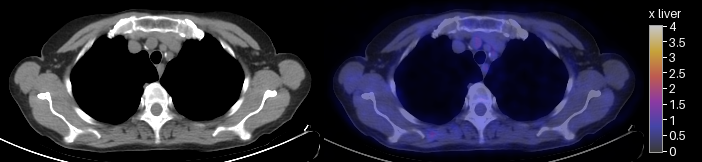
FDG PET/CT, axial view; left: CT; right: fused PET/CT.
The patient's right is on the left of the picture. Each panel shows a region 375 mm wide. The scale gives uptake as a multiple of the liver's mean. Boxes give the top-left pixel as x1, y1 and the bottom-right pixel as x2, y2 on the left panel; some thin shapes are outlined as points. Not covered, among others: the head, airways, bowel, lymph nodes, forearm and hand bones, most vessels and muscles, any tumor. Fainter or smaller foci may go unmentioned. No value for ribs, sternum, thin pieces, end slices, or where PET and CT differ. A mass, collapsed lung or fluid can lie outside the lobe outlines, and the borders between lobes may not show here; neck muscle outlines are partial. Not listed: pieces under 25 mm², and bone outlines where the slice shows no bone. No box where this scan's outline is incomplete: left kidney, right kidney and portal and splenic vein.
Thoracic level.
[{"structure": "left lower lobe", "location": "x1=175 y1=103 x2=228 y2=119"}, {"structure": "left upper lobe", "location": "x1=160 y1=35 x2=242 y2=106", "uptake": "mean uptake 0.2 times the liver's"}, {"structure": "right upper lobe", "location": "x1=72 y1=36 x2=158 y2=123", "uptake": "mean uptake 0.2 times the liver's"}, {"structure": "left deep back muscles", "location": "x1=161 y1=122 x2=185 y2=139", "uptake": "mean uptake 0.6 times the liver's"}, {"structure": "right deep back muscles", "location": "x1=127 y1=122 x2=153 y2=140", "uptake": "mean uptake 0.6 times the liver's"}, {"structure": "left scapula", "location": "outline 267,90 276,93 267,97 261,108 246,119 244,127 249,133 247,138 242,137 233,129 222,129 214,134 219,126 234,126 255,111 260,106"}, {"structure": "right scapula", "location": "outline 46,92 50,95 53,109 71,125 82,130 94,129 99,135 92,131 79,132 72,140 67,141 65,138 69,133 68,125 51,110 50,103 46,99 38,96 40,93"}, {"structure": "sternum", "location": "x1=131 y1=16 x2=182 y2=32"}, {"structure": "vertebrae (parts of two levels)", "location": "x1=145 y1=83 x2=165 y2=94 and outline 161,93 166,97 167,109 175,116 159,127 156,141 153,127 137,117 145,110 147,95 158,97"}, {"structure": "right ribs", "location": "x1=108 y1=30 x2=113 y2=37 and x1=76 y1=41 x2=91 y2=61 and x1=66 y1=80 x2=71 y2=94 and x1=140 y1=98 x2=143 y2=106 and x1=76 y1=108 x2=93 y2=123"}, {"structure": "left ribs", "location": "x1=195 y1=28 x2=202 y2=39 and x1=222 y1=42 x2=234 y2=56 and x1=242 y1=78 x2=248 y2=91 and x1=168 y1=98 x2=172 y2=105 and x1=229 y1=100 x2=241 y2=114"}]